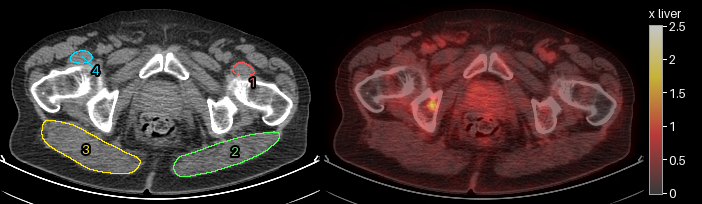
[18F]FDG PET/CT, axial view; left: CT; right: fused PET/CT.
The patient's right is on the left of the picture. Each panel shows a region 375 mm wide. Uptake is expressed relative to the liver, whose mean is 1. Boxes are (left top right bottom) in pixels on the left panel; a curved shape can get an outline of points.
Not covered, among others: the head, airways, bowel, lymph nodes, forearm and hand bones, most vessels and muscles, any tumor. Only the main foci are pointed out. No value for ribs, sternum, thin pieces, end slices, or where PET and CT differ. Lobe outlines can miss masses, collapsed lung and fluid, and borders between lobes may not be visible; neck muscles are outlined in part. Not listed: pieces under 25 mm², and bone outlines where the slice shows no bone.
Pelvis.
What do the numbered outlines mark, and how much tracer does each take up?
1: left iliopsoas
2: left gluteus maximus, mean uptake 0.3 times the liver's
3: right gluteus maximus, mean uptake 0.3 times the liver's
4: right iliopsoas, mean uptake 0.4 times the liver's
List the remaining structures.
Left femoral artery: (224 52 230 58)
Right femoral artery: (97 44 103 51)
Left femoral vein: (217 52 221 56)
Left ischium: (207 97 235 133); mean uptake 0.5 times the liver's
Left pubic bone: (164 52 188 79); mean uptake 0.5 times the liver's
Right ischium: (87 90 117 132); mean uptake 0.7 times the liver's
Right pubic bone: (139 54 162 78); mean uptake 0.6 times the liver's
Left femur: (229 77 291 125); mean uptake 0.2 times the liver's
Right femur: (31 65 102 112); mean uptake 0.3 times the liver's